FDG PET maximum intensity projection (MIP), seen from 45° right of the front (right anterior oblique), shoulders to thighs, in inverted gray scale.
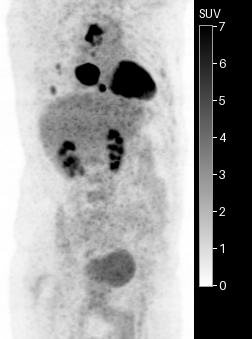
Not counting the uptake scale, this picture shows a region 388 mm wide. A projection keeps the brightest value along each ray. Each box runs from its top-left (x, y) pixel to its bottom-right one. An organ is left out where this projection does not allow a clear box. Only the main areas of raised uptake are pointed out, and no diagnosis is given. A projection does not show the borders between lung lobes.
Heart, (84, 47) to (159, 104), peak above SUV 7, the top of the scale. Liver (37, 92) to (150, 177): projected value about SUV 3.3. The left kidney is at (100, 125) to (131, 176), peak above SUV 7, the top of the scale. Right kidney, (50, 137) to (89, 180), peak above SUV 7, the top of the scale. Urinary bladder (83, 251) to (136, 290): peak SUV 5.1 in this picture.
There is a focus of increased uptake in the right lung field, in or next to the right middle lobe (peak above SUV 7, the top of the scale), at (74, 62) to (95, 87). There is a focus of increased uptake in the chest, right of the midline (peak above SUV 7, the top of the scale), at (84, 22) to (106, 47). A focus of increased uptake lies in the left lung field, in or next to the left lower lobe, at (90, 50) to (96, 57); peak SUV 5.1 in this picture.